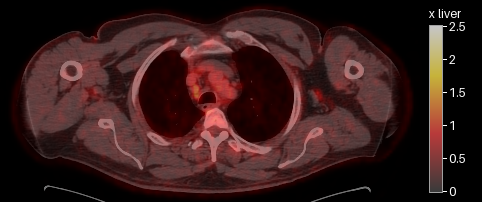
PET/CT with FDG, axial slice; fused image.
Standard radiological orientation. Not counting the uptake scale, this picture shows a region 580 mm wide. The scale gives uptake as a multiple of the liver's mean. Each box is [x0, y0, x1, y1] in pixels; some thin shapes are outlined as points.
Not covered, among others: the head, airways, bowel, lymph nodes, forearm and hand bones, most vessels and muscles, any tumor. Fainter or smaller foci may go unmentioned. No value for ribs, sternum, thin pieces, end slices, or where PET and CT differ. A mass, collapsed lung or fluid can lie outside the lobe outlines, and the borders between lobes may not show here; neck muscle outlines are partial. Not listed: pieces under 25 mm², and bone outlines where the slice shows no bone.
The slice passes through the chest.
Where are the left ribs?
Outline 239,31 255,39 268,51 259,46 247,44 246,41 248,38 238,35 and outline 295,85 300,97 299,111 292,126 283,135 289,126 293,111 and outline 228,127 243,140 257,146 269,148 269,150 260,153 241,147 228,130.
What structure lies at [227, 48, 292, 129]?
Left upper lobe, mean uptake 0.2 times the liver's.
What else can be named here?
Sternum: [191, 39, 229, 55]
Right upper lobe: [140, 52, 202, 137]; mean uptake 0.2 times the liver's
Vertebrae (parts of two levels): [204, 108, 226, 128] and outline 203,131 208,131 214,138 227,133 227,137 218,143 215,148 214,161 212,160 212,150 209,141 201,136 201,132 and [221, 131, 226, 134] and [192, 140, 201, 148] and [228, 140, 238, 150]; mean uptake 0.8 times the liver's
Right humerus: [60, 60, 82, 80]; mean uptake 0.3 times the liver's
Left scapula: outline 315,127 319,127 322,132 311,137 306,142 304,152 297,159 280,167 280,164 295,159 302,152 309,132
Right ribs: outline 173,38 175,39 174,44 169,44 162,49 147,65 134,96 134,105 133,83 137,72 154,51 and [147, 132, 169, 145]
Right deep back muscles: [182, 143, 210, 162]; mean uptake 0.4 times the liver's
Left lower lobe: [232, 121, 278, 141]; mean uptake 0.2 times the liver's
Left humerus: [344, 60, 363, 78]; mean uptake 0.3 times the liver's
Left deep back muscles: [217, 143, 239, 163]; mean uptake 0.4 times the liver's
Right scapula: outline 101,118 108,118 112,121 118,145 125,152 135,156 142,165 141,168 131,157 117,147 113,131 110,128 103,128 99,125 98,122; mean uptake 0.4 times the liver's